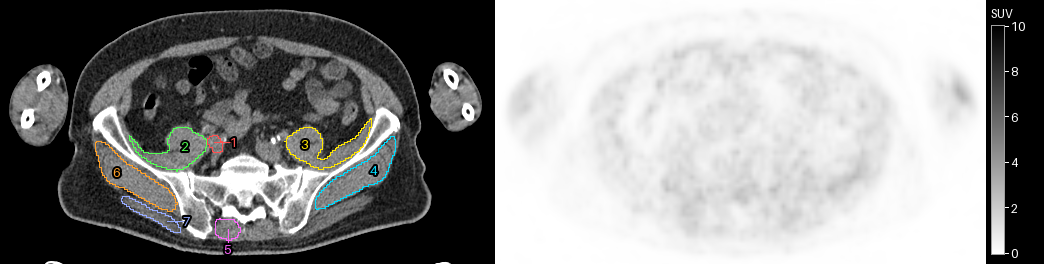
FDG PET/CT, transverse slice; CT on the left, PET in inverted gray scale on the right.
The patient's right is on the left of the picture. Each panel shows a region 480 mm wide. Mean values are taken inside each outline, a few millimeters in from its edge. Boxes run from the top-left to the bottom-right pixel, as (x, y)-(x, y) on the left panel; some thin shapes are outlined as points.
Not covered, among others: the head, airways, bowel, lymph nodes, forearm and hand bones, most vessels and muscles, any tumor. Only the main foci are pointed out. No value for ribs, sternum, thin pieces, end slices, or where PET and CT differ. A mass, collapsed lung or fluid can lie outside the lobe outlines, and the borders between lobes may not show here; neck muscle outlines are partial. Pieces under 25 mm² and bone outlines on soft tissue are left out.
The slice passes through the pelvis.
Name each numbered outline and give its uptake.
1: right iliac vein
2: right iliopsoas, SUVmean about 1.0
3: left iliopsoas, SUVmean about 0.9
4: left gluteus medius, SUVmean about 1.6
5: right deep back muscles, SUVmean about 1.2
6: right gluteus medius, SUVmean about 0.8
7: right gluteus maximus, SUVmean about 0.7
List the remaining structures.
Left iliac artery: (276, 132)-(288, 140)
Right iliac artery: (201, 124)-(214, 134)
Left iliac vein: (256, 141)-(282, 161); SUVmean about 1.1
Left deep back muscles: (249, 221)-(275, 240); SUVmean about 1.0
Left gluteus maximus: outline (358, 196) (368, 198) (362, 209) (325, 228) (307, 231) (313, 218); SUVmean about 0.9
Left ilium: outline (380, 107) (385, 107) (397, 118) (397, 131) (384, 138) (365, 157) (321, 184) (312, 198) (305, 223) (297, 231) (283, 231) (279, 215) (286, 201) (299, 191) (304, 170) (331, 172) (345, 164) (366, 143) (376, 108); SUVmean about 1.5
Right ilium: outline (110, 105) (115, 105) (121, 132) (139, 158) (162, 172) (186, 173) (192, 195) (202, 201) (200, 203) (205, 205) (211, 218) (211, 231) (205, 237) (193, 235) (186, 228) (178, 199) (168, 181) (122, 154) (95, 129) (93, 121) (96, 115); SUVmean about 1.4
Sacrum: (189, 167)-(302, 215) and (223, 205)-(265, 223); SUVmean about 1.5
Vertebra: (223, 156)-(265, 166)